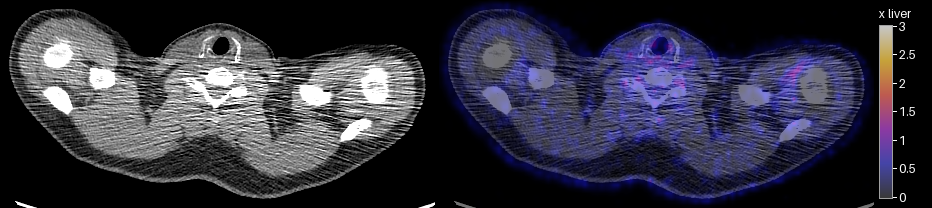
FDG PET/CT, axial view; CT on the left, PET fused with CT on the right.
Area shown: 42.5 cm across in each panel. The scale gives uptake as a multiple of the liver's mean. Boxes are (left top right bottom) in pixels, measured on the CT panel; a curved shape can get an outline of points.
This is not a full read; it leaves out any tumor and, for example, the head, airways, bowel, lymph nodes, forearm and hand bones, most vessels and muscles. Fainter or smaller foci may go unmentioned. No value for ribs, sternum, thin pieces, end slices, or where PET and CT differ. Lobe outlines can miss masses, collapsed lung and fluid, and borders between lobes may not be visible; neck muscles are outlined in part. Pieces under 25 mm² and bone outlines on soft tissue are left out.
Lower neck.
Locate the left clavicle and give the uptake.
At (299 84 346 105); mean uptake 0.2 times the liver's.
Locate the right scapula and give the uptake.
At (44 85 71 114) and (64 66 75 73); mean uptake 0.3 times the liver's.
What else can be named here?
Left scapula: (341 113 371 140) and (346 90 361 103); mean uptake 0.4 times the liver's
Left deep back muscles (part): (221 112 240 136); mean uptake 0.3 times the liver's
Cervical vertebrae (parts of two levels): (204 68 235 85) and (238 72 244 79) and (184 78 227 107) and (228 88 246 94) and (233 92 246 96)
Right deep back muscles (part): (181 104 204 131); mean uptake 0.3 times the liver's
Right humerus: (42 37 74 73); mean uptake 0.0 times the liver's
Right clavicle: (78 68 116 87); mean uptake 0.3 times the liver's
Left humerus: (356 65 389 107); mean uptake 0.1 times the liver's